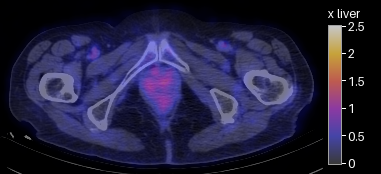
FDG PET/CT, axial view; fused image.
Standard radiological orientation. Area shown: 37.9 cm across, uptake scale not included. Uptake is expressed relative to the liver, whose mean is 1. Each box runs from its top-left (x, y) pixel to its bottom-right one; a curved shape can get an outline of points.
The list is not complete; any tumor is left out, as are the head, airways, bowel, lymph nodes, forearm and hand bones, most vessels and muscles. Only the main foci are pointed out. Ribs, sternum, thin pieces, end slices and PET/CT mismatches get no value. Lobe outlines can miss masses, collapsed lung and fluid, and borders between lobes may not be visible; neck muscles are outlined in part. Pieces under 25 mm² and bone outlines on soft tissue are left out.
Pelvis.
Outlined structures:
Left gluteus maximus: (191, 110) to (274, 151); mean uptake 0.2 times the liver's
Right gluteus maximus: outline (49, 108) (66, 114) (95, 132) (119, 130) (131, 134) (140, 145) (136, 149) (126, 150) (75, 137) (52, 121) (47, 112); mean uptake 0.3 times the liver's
Left iliopsoas: (236, 49) to (257, 67); mean uptake 0.2 times the liver's
Right iliopsoas: (65, 62) to (79, 76)
Left ischium: (210, 89) to (237, 123); mean uptake 0.1 times the liver's
Left pubic bone: (159, 38) to (189, 73); mean uptake 0.5 times the liver's
Right ischium and pubic bone: outline (151, 41) (156, 44) (156, 60) (137, 72) (115, 95) (108, 110) (105, 129) (95, 129) (88, 117) (88, 109) (117, 89); mean uptake 0.3 times the liver's
Left femur: (244, 70) to (292, 104); mean uptake 0.2 times the liver's
Right femur: (39, 72) to (76, 101); mean uptake 0.2 times the liver's